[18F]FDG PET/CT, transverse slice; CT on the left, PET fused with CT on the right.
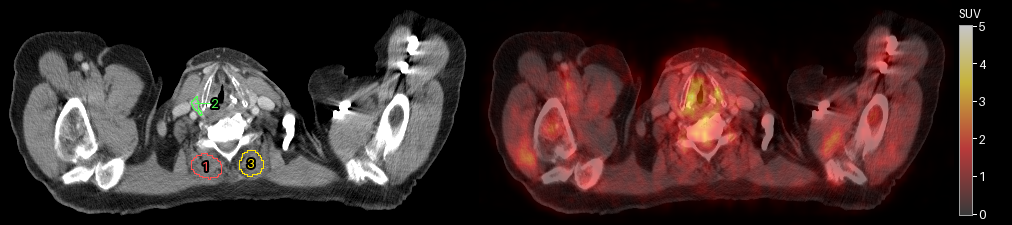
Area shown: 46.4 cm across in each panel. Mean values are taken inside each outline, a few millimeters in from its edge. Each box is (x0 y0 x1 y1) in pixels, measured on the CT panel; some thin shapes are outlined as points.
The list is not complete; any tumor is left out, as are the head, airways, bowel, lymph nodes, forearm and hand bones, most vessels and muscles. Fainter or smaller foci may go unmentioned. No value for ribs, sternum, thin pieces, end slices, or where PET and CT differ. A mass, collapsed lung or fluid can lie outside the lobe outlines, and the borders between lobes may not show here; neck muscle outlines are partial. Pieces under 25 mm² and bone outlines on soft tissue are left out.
The slice passes through the lower neck.
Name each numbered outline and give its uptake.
1: right deep back muscles (part), SUVmean 1.1
2: right thyroid lobe
3: left deep back muscles (part), SUVmean 1.1
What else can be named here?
Left thyroid lobe: (248 92 255 107)
Left clavicle: (346 160 360 180)
Right clavicle: (95 159 124 188); SUVmean 1.4
Left humerus: (366 94 408 161); SUVmean 1.4
Right humerus: (54 97 96 164); SUVmean 1.2
Left scapula: (359 156 385 184); SUVmean 0.9
Right scapula: (63 161 94 183); SUVmean 0.6
Cervical vertebrae (parts of two levels): (199 113 249 140) and outline 242,129 241,138 250,133 258,133 258,136 249,142 242,143 230,159 213,146 196,145 199,140 209,140 209,132 217,138 209,140 221,152 233,152 241,140 236,135; SUVmean 2.5
There is a focus of increased uptake in the lower neck, right of the midline, in front of the spine (peak SUV 4.0 in this picture), at (207 82 221 113). There is a focus of increased uptake in the lower neck, left of the midline, in front of the spine (peak SUV 3.5 in this picture), at (236 88 240 99).